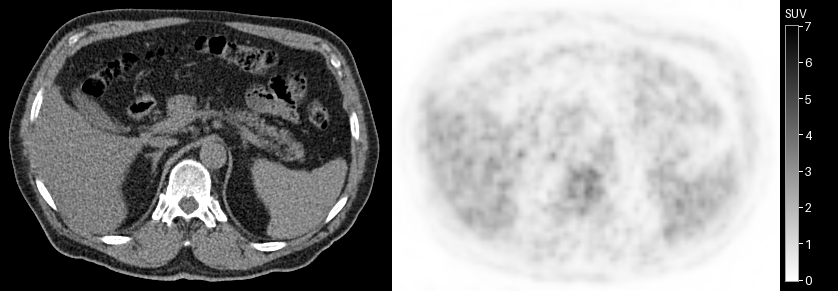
FDG PET/CT, axial view; left: CT; right: PET, darker meaning more uptake.
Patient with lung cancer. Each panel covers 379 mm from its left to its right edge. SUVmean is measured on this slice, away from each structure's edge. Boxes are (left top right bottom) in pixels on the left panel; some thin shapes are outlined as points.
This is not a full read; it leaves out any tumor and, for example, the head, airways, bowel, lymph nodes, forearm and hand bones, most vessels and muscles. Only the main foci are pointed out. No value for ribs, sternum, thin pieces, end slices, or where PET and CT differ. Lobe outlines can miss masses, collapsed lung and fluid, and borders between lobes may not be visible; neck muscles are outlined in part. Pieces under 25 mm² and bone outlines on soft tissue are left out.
Abdomen.
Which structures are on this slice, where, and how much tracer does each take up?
| Structure | Location | Uptake |
|---|---|---|
| right adrenal gland | (145 148 164 173) | - |
| gallbladder | (71 88 108 127) | SUVmean about 1.5 |
| liver | (34 85 148 233) | SUVmean about 1.8 |
| pancreas | outline 231,108 256,113 266,125 287,130 290,138 302,145 302,161 283,158 269,149 254,130 228,115 226,111 and (168 94 196 115) | SUVmean about 1.2 |
| spleen | (251 157 347 238) | SUVmean about 1.8 |
| aorta | (200 140 225 169) | SUVmean about 1.6 |
| inferior vena cava | (149 136 176 147) | - |
| portal and splenic vein | (148 111 216 133) and (240 127 267 149) | SUVmean about 1.3 |
| left deep back muscles | (194 227 253 266) | SUVmean about 0.7 |
| right deep back muscles | (118 224 181 263) | SUVmean about 0.9 |
| vertebra | (163 160 214 227) | SUVmean about 2.4 |
| right ribs | (31 93 41 121) and (37 182 56 210) and (153 195 166 219) and (103 236 130 243) | - |
| left ribs | (351 114 358 139) and (209 198 226 221) and (325 199 345 223) and (251 244 284 250) | - |